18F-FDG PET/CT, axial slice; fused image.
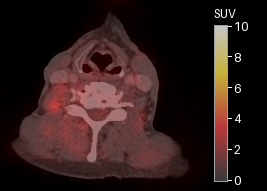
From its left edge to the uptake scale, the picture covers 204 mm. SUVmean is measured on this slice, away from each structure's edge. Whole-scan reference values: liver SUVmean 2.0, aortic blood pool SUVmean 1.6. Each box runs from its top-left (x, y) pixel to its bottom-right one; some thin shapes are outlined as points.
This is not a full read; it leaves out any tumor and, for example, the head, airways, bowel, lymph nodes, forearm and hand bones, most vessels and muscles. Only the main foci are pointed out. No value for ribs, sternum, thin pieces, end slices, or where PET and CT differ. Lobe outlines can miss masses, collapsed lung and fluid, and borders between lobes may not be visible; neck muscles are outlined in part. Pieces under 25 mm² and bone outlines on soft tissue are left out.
Lower neck.
| Structure | Location | Uptake |
|---|---|---|
| left deep back muscles (part) | (101, 128) to (123, 156) | SUVmean about 1.0 |
| right deep back muscles (part) | (58, 124) to (86, 153) | SUVmean about 1.8 |
| cervical vertebrae (parts of three levels) | (92, 82) to (109, 86) and (70, 85) to (132, 107) and outline (69, 105) (82, 108) (93, 122) (105, 120) (95, 134) (95, 158) (92, 161) (87, 156) (92, 150) (93, 128) (83, 116) (67, 112) (66, 107) and (106, 110) to (125, 121) | SUVmean about 1.6 |
There is a focus of increased uptake in the lower neck, far right of the midline (peak SUV 3.8 in this picture), at (49, 99) to (59, 110).